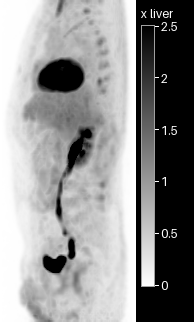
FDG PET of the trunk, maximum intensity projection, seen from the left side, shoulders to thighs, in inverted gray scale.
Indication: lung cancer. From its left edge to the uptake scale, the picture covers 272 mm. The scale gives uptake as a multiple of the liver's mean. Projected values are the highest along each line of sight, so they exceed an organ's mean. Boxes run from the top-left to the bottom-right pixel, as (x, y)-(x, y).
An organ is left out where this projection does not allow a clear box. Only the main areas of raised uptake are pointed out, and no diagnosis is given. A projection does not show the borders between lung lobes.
From top to bottom:
- Heart: (29, 54)-(84, 100); peak above 2.5 times the liver's mean, the top of the scale
- Liver: (19, 72)-(104, 150); projected value about 1.1 x the liver's mean
- Urinary bladder: (41, 254)-(69, 275); peak above 2.5 times the liver's mean, the top of the scale
- Kidney region: (62, 121)-(98, 180); peak above 2.5 times the liver's mean, the top of the scale
Focal uptake at the level of the lower neck or upper chest, at (56, 0)-(63, 12): peak uptake 1.8 times the liver's mean.
Further areas of uptake project over the abdomen or pelvis at (67, 239)-(74, 259) and (55, 196)-(61, 217); highest among them: peak above 2.5 times the liver's mean, the top of the scale.